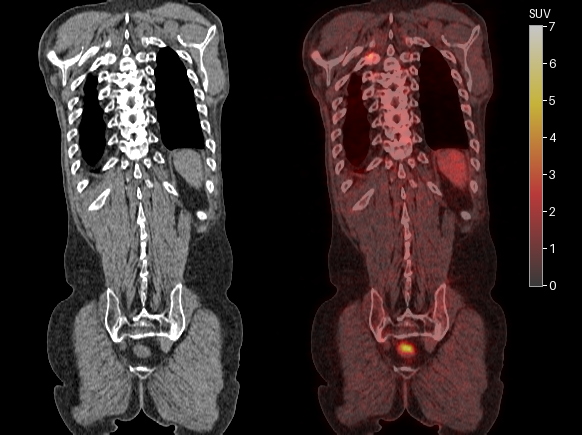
[18F]FDG PET/CT, coronal view; CT on the left, PET fused with CT on the right.
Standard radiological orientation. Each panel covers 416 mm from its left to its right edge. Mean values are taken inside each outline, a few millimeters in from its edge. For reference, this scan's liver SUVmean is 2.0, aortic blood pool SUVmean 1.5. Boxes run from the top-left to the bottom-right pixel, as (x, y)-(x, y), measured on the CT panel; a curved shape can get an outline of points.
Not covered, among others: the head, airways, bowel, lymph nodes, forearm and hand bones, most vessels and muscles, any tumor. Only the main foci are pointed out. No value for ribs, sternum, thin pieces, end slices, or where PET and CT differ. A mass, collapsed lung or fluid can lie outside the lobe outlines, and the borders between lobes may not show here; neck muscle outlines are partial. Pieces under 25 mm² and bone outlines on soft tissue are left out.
The plane lies in the back part of the trunk.
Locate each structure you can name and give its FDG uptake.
Anatomy and uptake:
- Lower lobe of the left lung: (154, 60)-(203, 147); mean SUV 0.3, well below the liver
- Lower lobe of the right lung: (79, 75)-(104, 170); mean SUV 0.7, well below the liver
- Upper lobe of the left lung: (156, 47)-(182, 68)
- Spleen: (173, 148)-(203, 188); mean SUV 2.0, similar to the liver
- Left paraspinal muscles: (142, 184)-(186, 310) and (129, 17)-(150, 51) and (145, 171)-(152, 175); mean SUV 0.8
- Right paraspinal muscles: (89, 169)-(139, 316) and (101, 21)-(123, 55); mean SUV 0.8
- Left gluteus maximus: (151, 309)-(219, 428); mean SUV 0.8
- Right gluteus maximus: (74, 302)-(128, 423); mean SUV 0.7
- Left gluteus medius: (182, 287)-(200, 316); mean SUV 0.9
- Right gluteus medius: (99, 298)-(102, 303)
- Left iliac bone: (169, 283)-(184, 338); mean SUV 1.4
- Right iliac bone: (105, 287)-(119, 333); mean SUV 1.1
- Sacrum and coccyx: (113, 302)-(174, 340) and (132, 367)-(150, 378); mean SUV 1.0
- Left scapula: outline (210, 26) (214, 26) (214, 33) (205, 45) (201, 56) (207, 79) (207, 85) (204, 89) (204, 73) (200, 66) (200, 52) (190, 45) (192, 43) (201, 43) and (179, 39)-(185, 46); mean SUV 0.9
- Right scapula: outline (51, 51) (58, 60) (69, 60) (81, 52) (77, 63) (67, 67) (64, 83) (60, 67) (52, 63) (48, 57)
- Vertebrae (parts of 16 levels): (125, 13)-(128, 23) and (125, 30)-(128, 38) and (141, 37)-(147, 46) and (105, 41)-(110, 48) and (122, 45)-(130, 55) and (106, 52)-(116, 65) and (120, 52)-(147, 70) and (108, 69)-(144, 87) and (132, 86)-(145, 102) and (110, 88)-(128, 104) and (132, 101)-(145, 117) and (115, 103)-(130, 121) and (118, 118)-(145, 140) and (120, 137)-(147, 158) and (144, 157)-(149, 166) and (121, 159)-(128, 168) and (134, 163)-(141, 177) and (145, 180)-(152, 186) and (137, 187)-(140, 198) and (137, 202)-(144, 222) and (140, 223)-(145, 239) and (140, 242)-(145, 258) and (139, 261)-(147, 276) and (141, 277)-(145, 288); mean SUV 1.4
- Right ribs: outline (91, 47) (98, 47) (98, 50) (95, 53) (89, 55) (84, 61) (81, 62) (80, 65) (78, 65) (82, 56) and (92, 56)-(104, 68) and (98, 71)-(108, 81) and (71, 77)-(81, 91) and (99, 86)-(109, 98) and (68, 97)-(76, 110) and (105, 101)-(114, 111) and (68, 111)-(80, 123) and (108, 116)-(116, 126) and (67, 129)-(75, 140) and (109, 135)-(117, 143) and (68, 144)-(76, 156) and (104, 157)-(116, 168) and (71, 161)-(78, 173) and (77, 180)-(86, 192) and (88, 189)-(108, 209)
- Left ribs: (149, 37)-(163, 46) and (178, 51)-(191, 63) and (146, 52)-(155, 59) and (145, 67)-(153, 74) and (187, 69)-(196, 83) and (146, 81)-(153, 89) and (195, 90)-(203, 100) and (145, 97)-(152, 106) and (197, 105)-(206, 115) and (146, 112)-(154, 121) and (201, 122)-(210, 134) and (148, 133)-(156, 141) and (207, 141)-(214, 153) and (154, 154)-(163, 162) and (208, 157)-(214, 170) and (207, 180)-(212, 192) and (164, 182)-(175, 192) and (198, 212)-(206, 218)
There is also increased uptake at (137, 345)-(147, 350) (SUV up to 5.3 here), outside the named organs.